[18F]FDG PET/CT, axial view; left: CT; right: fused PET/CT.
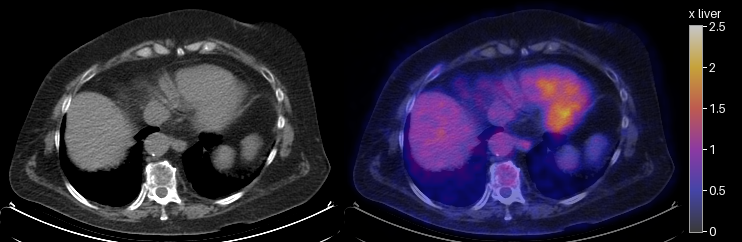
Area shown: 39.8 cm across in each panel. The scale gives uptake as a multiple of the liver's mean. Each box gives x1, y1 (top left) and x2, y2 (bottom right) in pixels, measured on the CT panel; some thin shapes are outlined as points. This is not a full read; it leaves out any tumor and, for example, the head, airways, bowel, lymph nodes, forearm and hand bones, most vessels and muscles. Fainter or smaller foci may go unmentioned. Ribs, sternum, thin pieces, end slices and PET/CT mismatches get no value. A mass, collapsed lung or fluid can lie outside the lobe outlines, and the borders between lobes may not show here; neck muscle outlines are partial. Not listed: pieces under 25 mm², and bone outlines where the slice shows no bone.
Level of the lung bases and upper abdomen.
| Structure | Location | Uptake |
|---|---|---|
| liver | x1=66 y1=92 x2=130 y2=166 | here 1.0 times the whole liver's mean |
| left lower lobe | x1=183 y1=133 x2=251 y2=198 | mean uptake 0.4 times the liver's |
| right lower lobe | outline 64,119 63,144 66,158 75,170 83,173 102,170 110,172 120,167 128,158 130,150 138,143 135,136 144,128 157,128 141,140 139,187 137,194 128,203 98,203 85,198 75,189 61,163 60,132 | mean uptake 0.5 times the liver's |
| spleen | x1=243 y1=135 x2=259 y2=158 and x1=219 y1=147 x2=233 y2=166 | - |
| myocardium | x1=193 y1=81 x2=247 y2=132 | peak uptake 2.1 times the liver's mean |
| right atrium | x1=152 y1=90 x2=173 y2=106 | - |
| right ventricle | x1=168 y1=66 x2=233 y2=107 | mean uptake 1.1 times the liver's |
| aorta | x1=144 y1=132 x2=169 y2=155 | mean uptake 0.9 times the liver's |
| inferior vena cava | x1=144 y1=103 x2=169 y2=125 | - |
| left deep back muscles | x1=168 y1=205 x2=206 y2=218 | mean uptake 0.3 times the liver's |
| right deep back muscles | x1=132 y1=203 x2=159 y2=216 | mean uptake 0.4 times the liver's |
| vertebrae (parts of two levels) | x1=147 y1=163 x2=183 y2=206 and x1=161 y1=210 x2=166 y2=219 | mean uptake 0.8 times the liver's |
| right ribs | x1=81 y1=69 x2=93 y2=81 and x1=62 y1=97 x2=70 y2=111 and x1=55 y1=132 x2=59 y2=148 and x1=66 y1=184 x2=96 y2=208 and x1=130 y1=184 x2=148 y2=209 | - |
| left ribs | x1=275 y1=85 x2=282 y2=101 and x1=278 y1=116 x2=283 y2=128 and x1=267 y1=150 x2=276 y2=164 and x1=216 y1=193 x2=242 y2=204 | - |